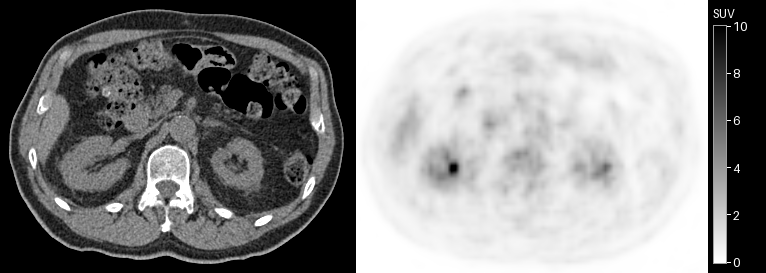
FDG PET/CT, transverse slice; left: CT; right: PET, darker meaning more uptake.
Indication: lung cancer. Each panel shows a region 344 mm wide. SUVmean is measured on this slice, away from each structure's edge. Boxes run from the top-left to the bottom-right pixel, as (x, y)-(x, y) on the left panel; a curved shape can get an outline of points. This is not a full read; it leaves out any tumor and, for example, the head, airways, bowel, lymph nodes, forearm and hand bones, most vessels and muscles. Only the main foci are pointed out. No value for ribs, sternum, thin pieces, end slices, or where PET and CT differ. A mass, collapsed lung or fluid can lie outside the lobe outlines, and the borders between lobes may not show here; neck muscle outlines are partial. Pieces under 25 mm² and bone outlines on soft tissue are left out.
The slice passes through the abdomen.
| Structure | Location | Uptake |
|---|---|---|
| left adrenal gland | (204, 119)-(221, 127) | - |
| left kidney | (211, 139)-(263, 187) | SUVmean 2.8, similar to the liver |
| right kidney | (61, 136)-(127, 190) | SUVmean 3.1, above the liver |
| liver | (36, 96)-(69, 161) | SUVmean 2.6 |
| pancreas | (144, 85)-(175, 115) | SUVmean 1.9, below the liver |
| aorta | (170, 114)-(195, 141) | SUVmean 2.3, similar to the liver |
| left deep back muscles | (175, 208)-(247, 246) | SUVmean 0.8 |
| right deep back muscles | (74, 210)-(158, 242) | SUVmean 0.8 |
| right psoas | (135, 166)-(143, 184) | - |
| vertebrae (parts of two levels) | (139, 145)-(194, 212) and (171, 200)-(181, 207) and (162, 220)-(169, 230) | SUVmean 2.9 |
| right ribs | (38, 100)-(46, 112) and (30, 148)-(35, 167) and (54, 197)-(69, 209) and (105, 203)-(121, 210) | - |
| left ribs | (313, 120)-(323, 130) and (304, 177)-(314, 196) and (216, 210)-(232, 216) and (255, 216)-(272, 224) | - |
Increased uptake in or close to the left kidney lies at (238, 163)-(254, 175); peak SUV 6.1 in this picture. On PET there is increased uptake at (74, 167)-(77, 174) and (80, 152)-(103, 180), in or next to the right kidney (highest among them: peak above SUV 10, the top of the scale).